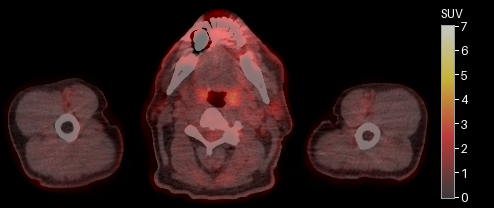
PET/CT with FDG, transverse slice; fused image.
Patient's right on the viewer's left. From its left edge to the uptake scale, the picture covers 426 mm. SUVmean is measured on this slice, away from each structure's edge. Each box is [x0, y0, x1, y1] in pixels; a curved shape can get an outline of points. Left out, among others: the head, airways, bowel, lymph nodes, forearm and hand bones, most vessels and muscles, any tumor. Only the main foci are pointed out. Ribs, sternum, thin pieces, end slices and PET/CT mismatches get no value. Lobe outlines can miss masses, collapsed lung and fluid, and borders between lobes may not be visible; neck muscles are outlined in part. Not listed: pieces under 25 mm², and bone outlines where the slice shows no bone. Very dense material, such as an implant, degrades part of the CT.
Level of the middle cervical spine.
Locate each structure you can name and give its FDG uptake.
Left humerus [356, 122, 380, 149]: SUVmean 0.4. Right humerus [55, 113, 79, 141]: SUVmean 0.3. Cervical vertebra outline 209,109 217,110 230,128 239,122 241,127 236,130 236,144 223,141 208,153 200,140 186,133 187,127 194,127 210,143 224,135 221,128 200,124 201,117: SUVmean 1.2.
Focal uptake at the level of the middle of the neck, near the midline, in front of the spine, at [200, 91, 207, 99]: peak SUV 3.1 in this picture. There is a focus of increased uptake at the level of the middle of the neck, left of the midline, in front of the spine (peak SUV 3.1 in this picture), at [226, 91, 237, 104].